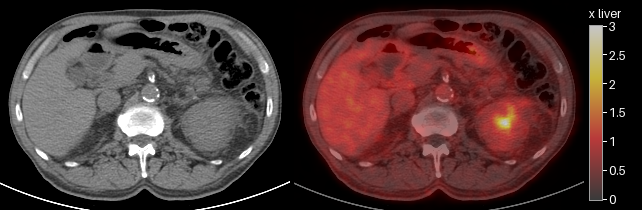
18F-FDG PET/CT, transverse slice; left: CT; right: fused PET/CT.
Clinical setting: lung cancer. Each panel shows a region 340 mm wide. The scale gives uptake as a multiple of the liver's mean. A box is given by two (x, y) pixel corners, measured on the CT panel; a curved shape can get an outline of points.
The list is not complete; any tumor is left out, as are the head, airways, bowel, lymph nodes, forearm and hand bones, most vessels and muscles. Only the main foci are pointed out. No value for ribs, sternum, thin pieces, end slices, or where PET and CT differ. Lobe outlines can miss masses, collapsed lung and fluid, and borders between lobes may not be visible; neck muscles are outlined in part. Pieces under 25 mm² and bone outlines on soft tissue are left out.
Abdominal level.
Anatomy and uptake:
Left adrenal: (172, 96)-(179, 101)
Right adrenal: (97, 113)-(105, 117)
Gallbladder: (67, 66)-(82, 83)
Left kidney: (184, 98)-(233, 149); about 1.2 x liver
Liver: (22, 38)-(96, 156) and (104, 23)-(132, 35); mean uptake on this slice 1.0 times the whole liver's mean
Pancreas: (113, 51)-(144, 82) and (197, 83)-(208, 90) and (170, 66)-(176, 74); about 0.7 x liver
Stomach with its contents: (103, 31)-(206, 69); about 0.8 x liver
Aorta: (142, 84)-(159, 100); about 0.8 x liver
IVC: (97, 89)-(120, 112); about 0.7 x liver
Portal or splenic vein: (112, 74)-(121, 79) and (138, 63)-(146, 69)
Left paraspinal muscles: (149, 153)-(212, 187); about 0.4 x liver
Right paraspinal muscles: (67, 157)-(138, 186); about 0.4 x liver
Left psoas muscle: (166, 128)-(169, 136)
Right psoas muscle: (115, 130)-(120, 138)
Vertebra: (119, 108)-(162, 136) and outline (147, 145) (150, 145) (154, 152) (145, 156) (144, 170) (146, 175) (143, 176) (139, 155) (137, 153) (129, 154) (129, 151) (132, 146) (143, 148)
Right ribs: (16, 104)-(21, 120) and (36, 149)-(46, 159) and (65, 162)-(76, 165)
Left ribs: (263, 64)-(268, 72) and (267, 98)-(271, 115) and (240, 147)-(251, 158) and (211, 160)-(221, 164)
On PET there is increased uptake at (204, 117)-(216, 127), in or next to the left kidney (peak above the display maximum of 3 x liver).